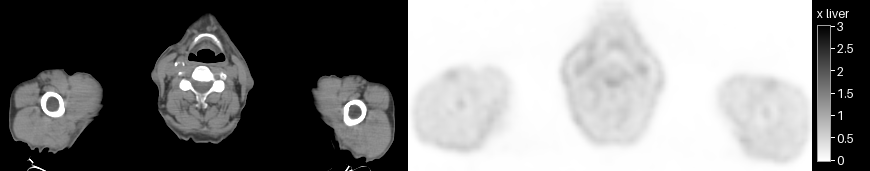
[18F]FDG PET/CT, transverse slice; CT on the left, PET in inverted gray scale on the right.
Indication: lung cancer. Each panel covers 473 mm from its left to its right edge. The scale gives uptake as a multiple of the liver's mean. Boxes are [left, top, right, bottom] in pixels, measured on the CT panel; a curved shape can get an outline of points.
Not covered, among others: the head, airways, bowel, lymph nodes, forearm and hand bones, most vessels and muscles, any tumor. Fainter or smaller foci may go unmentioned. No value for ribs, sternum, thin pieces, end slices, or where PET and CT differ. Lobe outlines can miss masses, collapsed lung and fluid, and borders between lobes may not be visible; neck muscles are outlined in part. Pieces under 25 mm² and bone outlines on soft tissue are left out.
Level of the middle cervical spine.
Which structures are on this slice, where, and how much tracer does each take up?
Anatomy and uptake:
- Left humerus: [344, 100, 365, 125]; mean uptake 0.4 times the liver's
- Right humerus: [41, 91, 64, 117]; mean uptake 0.5 times the liver's
- Cervical vertebrae (parts of two levels): [192, 66, 211, 81] and [220, 73, 225, 78] and [180, 80, 194, 91] and [214, 81, 222, 85] and [197, 84, 223, 107]